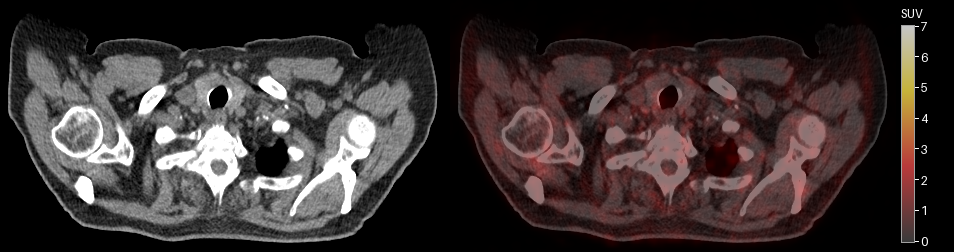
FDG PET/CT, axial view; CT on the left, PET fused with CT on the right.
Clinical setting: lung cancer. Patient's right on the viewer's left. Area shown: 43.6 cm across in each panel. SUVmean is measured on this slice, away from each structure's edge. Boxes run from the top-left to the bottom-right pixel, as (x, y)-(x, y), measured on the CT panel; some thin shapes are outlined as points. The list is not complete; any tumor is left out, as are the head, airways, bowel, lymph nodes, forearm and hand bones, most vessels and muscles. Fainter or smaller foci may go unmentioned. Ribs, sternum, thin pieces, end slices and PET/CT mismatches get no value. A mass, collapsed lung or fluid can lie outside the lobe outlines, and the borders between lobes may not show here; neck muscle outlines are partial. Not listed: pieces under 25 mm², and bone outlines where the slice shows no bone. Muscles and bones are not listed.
The slice passes through the thoracic inlet.
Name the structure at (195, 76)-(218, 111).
Right thyroid lobe, SUVmean 0.6.
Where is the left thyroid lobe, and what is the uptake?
At (227, 83)-(244, 113); SUVmean 0.6.
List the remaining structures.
Left upper lobe: (257, 143)-(285, 173)